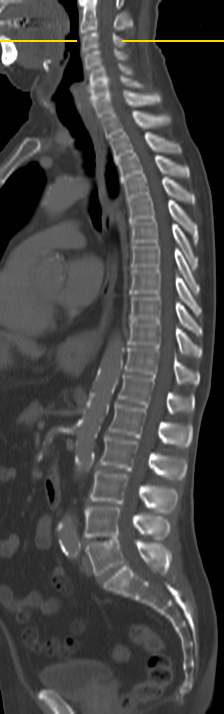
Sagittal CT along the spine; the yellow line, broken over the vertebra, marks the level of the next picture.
The slice is at C3.
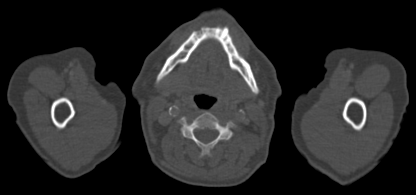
Axial CT, bone window.
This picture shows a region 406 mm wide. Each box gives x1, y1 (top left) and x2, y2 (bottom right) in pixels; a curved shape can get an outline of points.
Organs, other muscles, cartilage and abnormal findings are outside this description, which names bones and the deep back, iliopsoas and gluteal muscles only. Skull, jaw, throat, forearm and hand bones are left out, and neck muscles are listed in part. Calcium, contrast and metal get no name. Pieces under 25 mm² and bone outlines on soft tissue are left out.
Structures:
- C3 vertebra: outline 205,111 217,117 221,127 230,120 235,125 229,128 231,136 219,139 209,150 209,155 201,155 202,150 195,140 182,135 179,123 181,117 186,117 186,124 191,125
- Left humerus: x1=343 y1=97 x2=366 y2=131
- Right humerus: x1=51 y1=97 x2=74 y2=129